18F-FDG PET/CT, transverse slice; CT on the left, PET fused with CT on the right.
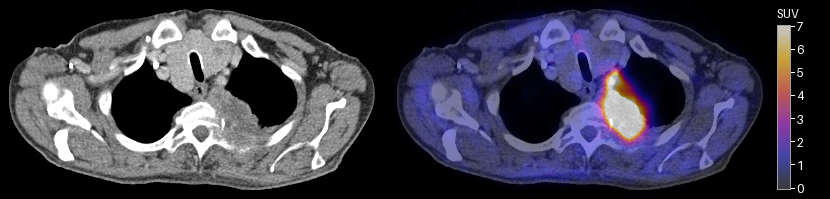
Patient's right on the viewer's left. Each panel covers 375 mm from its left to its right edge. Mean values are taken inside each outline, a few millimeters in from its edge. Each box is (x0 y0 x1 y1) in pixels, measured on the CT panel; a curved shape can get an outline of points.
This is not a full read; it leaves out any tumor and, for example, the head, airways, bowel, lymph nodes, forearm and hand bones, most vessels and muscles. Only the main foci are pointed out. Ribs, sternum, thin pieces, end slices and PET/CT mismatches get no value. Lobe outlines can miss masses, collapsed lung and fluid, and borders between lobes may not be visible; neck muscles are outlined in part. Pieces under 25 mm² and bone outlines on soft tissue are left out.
The slice passes through the thoracic inlet.
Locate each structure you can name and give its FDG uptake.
Outlined structures:
Left upper lobe: (235 54 296 127); SUVmean about 0.2
Right upper lobe: (113 64 189 142); SUVmean about 0.1
Left thyroid lobe: (196 40 219 76); SUVmean about 1.1
Right thyroid lobe: (172 44 195 69); SUVmean about 1.0
Left deep back muscles: (206 148 232 170); SUVmean about 0.9
Right deep back muscles: (164 144 195 168); SUVmean about 0.9
Left clavicle: (212 20 236 41); SUVmean about 0.8
Right clavicle: (148 20 181 47); SUVmean about 1.2
Right humerus: (44 84 58 100)
Left scapula: outline 341,99 345,104 331,112 327,129 318,142 318,154 323,164 316,168 311,166 315,153 312,147 300,153 286,153 272,169 273,159 285,147 312,141 321,132 327,105
Right scapula: outline 60,89 70,92 74,109 99,136 74,127 67,138 72,160 62,159 55,144 55,136 64,127 64,122 47,110 47,100; SUVmean about 0.8
Vertebrae (parts of two levels): (180 103 214 123) and outline 196,121 217,124 220,136 231,148 210,143 200,156 195,144 189,140 174,150 167,150 170,140 184,130 183,124; SUVmean about 1.2
Right ribs: (124 52 143 74) and (99 94 111 114) and outline 177,119 180,127 167,144 157,150 133,150 116,136 123,135 143,144 154,143 176,125
Left ribs: (243 37 268 59) and (281 67 300 82) and (267 123 291 145)
Increased uptake in the chest, left of the midline, next to the left upper lobe and the spine covers (209 67 261 143) (peak over SUV 7, where the scale ends).